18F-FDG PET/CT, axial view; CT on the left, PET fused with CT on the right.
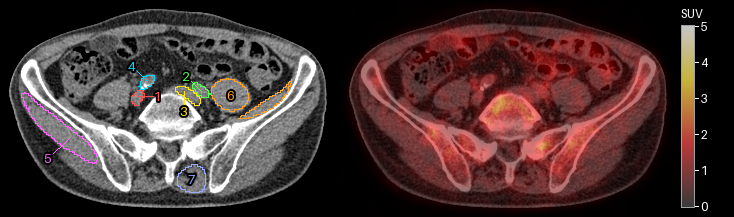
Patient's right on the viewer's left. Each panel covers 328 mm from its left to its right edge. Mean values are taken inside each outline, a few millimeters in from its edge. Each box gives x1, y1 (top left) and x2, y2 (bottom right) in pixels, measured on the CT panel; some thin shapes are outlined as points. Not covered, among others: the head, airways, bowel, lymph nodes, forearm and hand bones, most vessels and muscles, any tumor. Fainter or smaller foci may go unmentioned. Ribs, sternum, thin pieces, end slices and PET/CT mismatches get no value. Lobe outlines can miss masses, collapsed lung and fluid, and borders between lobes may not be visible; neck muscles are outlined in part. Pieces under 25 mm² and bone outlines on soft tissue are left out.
Pelvic level.
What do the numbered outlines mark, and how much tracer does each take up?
1: right iliac vein
2: left iliac artery
3: left iliac vein
4: right iliac artery
5: right gluteus medius, SUVmean 0.8
6: left psoas and iliacus, SUVmean 0.9
7: left deep back muscles, SUVmean 0.8
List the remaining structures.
Right deep back muscles: x1=134 y1=164 x2=162 y2=191; SUVmean 0.7
Left gluteus maximus: x1=232 y1=150 x2=282 y2=188; SUVmean 0.6
Right gluteus maximus: x1=58 y1=152 x2=104 y2=185; SUVmean 0.8
Left gluteus medius: outline 312,86 316,87 316,103 301,125 281,143 256,157 245,158 251,142 269,124 296,106; SUVmean 0.8
Right psoas: x1=95 y1=81 x2=130 y2=111; SUVmean 0.7
Right iliacus: x1=61 y1=99 x2=96 y2=120
Left ilium: outline 302,55 314,62 314,72 301,97 248,139 224,188 209,191 212,159 225,146 232,126 235,122 261,116 283,100 294,83; SUVmean 1.5
Right ilium: outline 29,59 36,61 43,85 61,106 78,118 105,127 127,163 130,172 128,191 121,191 109,180 89,139 44,105 24,85 21,69; SUVmean 1.3
Sacrum: outline 225,124 230,126 230,134 224,141 204,158 186,154 184,160 181,158 174,166 173,180 166,180 166,164 158,156 166,163 173,163 180,157 185,141 182,138 170,141 152,138 152,135 190,133 188,135 193,138 and x1=108 y1=127 x2=156 y2=162; SUVmean 1.6
Vertebra: x1=140 y1=93 x2=199 y2=129; SUVmean 2.0